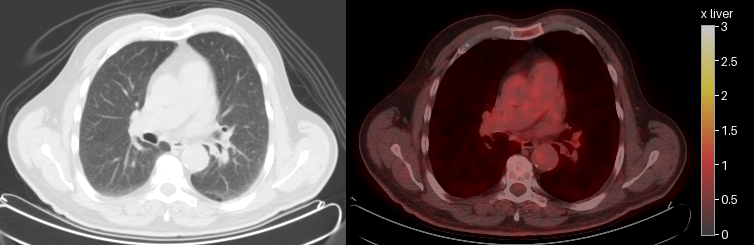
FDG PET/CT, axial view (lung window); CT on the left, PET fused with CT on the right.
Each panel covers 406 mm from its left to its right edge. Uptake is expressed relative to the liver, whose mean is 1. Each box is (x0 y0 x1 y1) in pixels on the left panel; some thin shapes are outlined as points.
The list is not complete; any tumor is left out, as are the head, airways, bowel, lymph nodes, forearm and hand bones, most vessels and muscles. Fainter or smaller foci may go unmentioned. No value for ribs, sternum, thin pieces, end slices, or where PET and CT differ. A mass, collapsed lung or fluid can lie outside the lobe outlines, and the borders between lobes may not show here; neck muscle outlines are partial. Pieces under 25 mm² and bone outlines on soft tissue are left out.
The slice passes through the chest.
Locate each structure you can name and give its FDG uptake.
Outlined structures:
Lower lobe of the left lung: (190 138 267 201); about 0.3 x liver
Lower lobe of the right lung: (79 135 170 197); about 0.4 x liver
Upper lobe of the left lung: (186 31 269 143); about 0.2 x liver
Upper lobe of the right lung: (79 40 176 153); about 0.2 x liver
Aorta: (181 144 208 171) and (152 75 179 103); about 0.6 x liver
Pulmonary artery: outline 191,63 202,65 206,71 201,100 175,126 141,130 138,124 143,117 172,105 181,97 182,70; about 0.7 x liver
Left paraspinal muscles: (171 203 206 220); about 0.4 x liver
Right paraspinal muscles: (128 201 163 218); about 0.4 x liver
Left scapula: (273 151 307 186)
Right scapula: (42 144 72 188)
Sternum: (159 23 192 39)
Vertebrae (parts of two levels): outline 167,157 174,158 179,163 182,172 179,188 195,199 193,206 180,199 167,202 151,198 142,201 143,196 157,186 157,162 and (165 213 168 220)
Right ribs: (99 57 106 64) and (80 79 88 95) and (74 108 79 121) and (72 136 77 154) and (78 173 96 200)
Left ribs: (258 64 266 82) and (266 103 272 120) and (264 146 273 174) and (182 181 187 188) and (221 194 254 210)